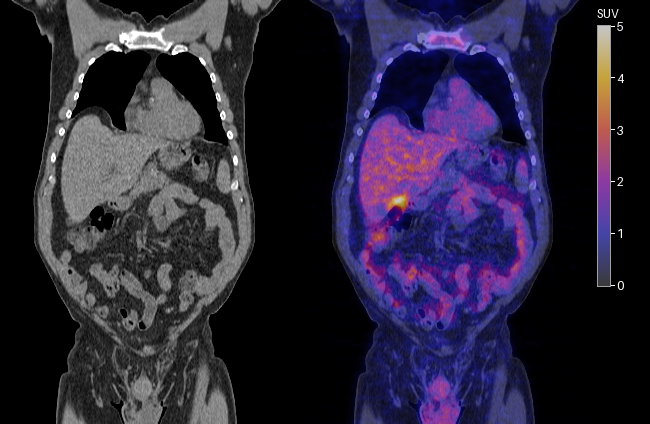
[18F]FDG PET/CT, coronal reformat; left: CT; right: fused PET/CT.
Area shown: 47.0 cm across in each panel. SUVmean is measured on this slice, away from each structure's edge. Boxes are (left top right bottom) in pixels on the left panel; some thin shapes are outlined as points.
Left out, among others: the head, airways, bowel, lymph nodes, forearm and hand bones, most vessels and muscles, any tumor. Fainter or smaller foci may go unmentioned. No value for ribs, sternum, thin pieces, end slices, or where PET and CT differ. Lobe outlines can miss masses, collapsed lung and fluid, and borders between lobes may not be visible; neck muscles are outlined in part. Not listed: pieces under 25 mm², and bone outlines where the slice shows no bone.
The plane lies in the front part of the trunk.
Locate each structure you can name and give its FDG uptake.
| Structure | Location | Uptake |
|---|---|---|
| liver | (60 116 169 220) | SUVmean about 2.1 |
| right middle lobe | (73 90 131 130) | SUVmean about 0.5, well below the liver |
| left upper lobe | (156 54 225 143) | SUVmean about 0.4, well below the liver |
| right upper lobe | (82 53 149 93) | SUVmean about 0.4, well below the liver |
| pancreas | (129 167 169 198) | SUVmean about 1.1, below the liver |
| spleen | (215 159 229 192) | - |
| stomach | (157 143 190 168) and (107 195 132 209) | SUVmean about 1.2; in or next to it: peak SUV 4.9 in this picture |
| myocardium | (161 99 200 140) | SUVmean about 1.2, below the liver |
| right atrium | (123 96 139 128) | SUVmean about 1.3, below the liver |
| left ventricle | (171 105 195 134) | SUVmean about 1.7, below the liver |
| right ventricle | (137 86 177 138) | SUVmean about 1.6, below the liver |
| pulmonary artery | (151 79 170 85) | - |
| sternum | (128 32 169 50) | - |
| right ribs | (120 34 128 46) and (106 45 116 50) and (89 58 94 65) and (79 75 83 83) and (74 94 78 100) and (66 111 70 117) and (59 129 64 136) and (51 154 54 162) | - |
| left ribs | (176 45 186 52) and (199 58 205 65) and (210 73 214 82) and (215 94 219 100) and (220 113 224 119) and (227 131 231 140) and (234 156 236 164) and (232 180 237 188) | - |
Further areas of uptake in the abdomen or pelvis: (95 197 101 205); peak over SUV 5, where the scale ends.